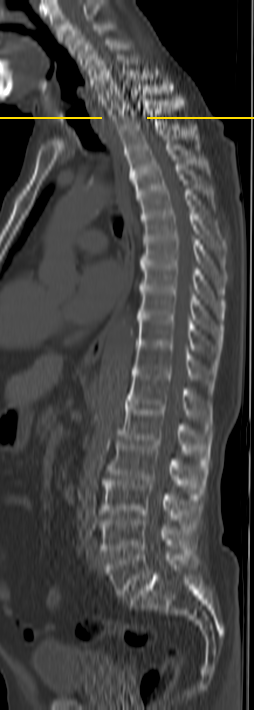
Sagittal CT along the spine; the yellow line, broken over the vertebra, marks the level of the next picture.
The line crosses the T1 vertebral body.
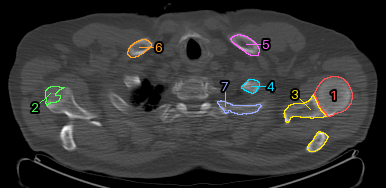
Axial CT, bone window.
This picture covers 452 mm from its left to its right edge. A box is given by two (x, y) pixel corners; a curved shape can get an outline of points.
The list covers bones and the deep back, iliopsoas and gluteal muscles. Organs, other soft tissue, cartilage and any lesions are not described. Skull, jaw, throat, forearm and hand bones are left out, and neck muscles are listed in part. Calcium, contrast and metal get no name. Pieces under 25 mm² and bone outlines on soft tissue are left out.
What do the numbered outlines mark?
1: left humerus
2: right humerus
3: left scapula
4: left 1st rib
5: left clavicle
6: right clavicle
7: left 2nd rib
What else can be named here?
T1 vertebra: (177, 79)-(207, 99) and (190, 108)-(206, 115) and (179, 109)-(186, 113)
Part of T2: (163, 103)-(189, 122) and (200, 103)-(224, 118)
Right 1st rib: (125, 74)-(139, 87)
Right 2nd rib: (111, 94)-(129, 113) and (156, 104)-(171, 117)
Right scapula: outline (65, 87) (72, 91) (79, 104) (98, 114) (99, 122) (96, 125) (77, 119) (72, 131) (75, 145) (72, 149) (65, 148) (58, 138) (58, 133) (67, 124) (68, 117) (48, 108) (49, 104) (60, 100) (61, 95) (56, 94)
Left deep back muscles: (200, 116)-(226, 142)
Right deep back muscles: (163, 117)-(189, 141)